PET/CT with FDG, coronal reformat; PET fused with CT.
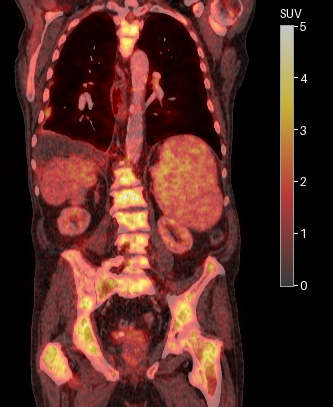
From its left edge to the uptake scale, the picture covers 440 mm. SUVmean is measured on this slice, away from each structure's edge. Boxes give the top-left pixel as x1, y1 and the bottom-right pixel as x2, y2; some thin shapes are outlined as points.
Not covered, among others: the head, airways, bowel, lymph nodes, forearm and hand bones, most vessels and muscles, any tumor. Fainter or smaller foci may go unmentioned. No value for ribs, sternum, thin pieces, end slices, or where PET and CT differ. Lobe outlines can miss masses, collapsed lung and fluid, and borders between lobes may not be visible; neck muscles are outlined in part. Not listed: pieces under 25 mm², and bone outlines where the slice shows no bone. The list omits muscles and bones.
The plane lies in the back part of the trunk.
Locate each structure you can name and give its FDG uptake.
Right adrenal gland at x1=93 y1=182 x2=99 y2=202. Urinary bladder x1=125 y1=330 x2=142 y2=340: peak SUV 2.3 in this picture. Left kidney x1=157 y1=216 x2=192 y2=252: SUVmean 1.9. The right kidney is at x1=57 y1=206 x2=90 y2=235, SUVmean 1.7. Liver at x1=40 y1=156 x2=95 y2=205. The left lower lobe is at x1=146 y1=64 x2=220 y2=157 and x1=147 y1=90 x2=150 y2=95. The right lower lobe is at x1=43 y1=66 x2=113 y2=149. Left upper lobe x1=138 y1=13 x2=202 y2=82: SUVmean 0.3. Right upper lobe x1=53 y1=13 x2=115 y2=83: SUVmean 0.3. Spleen: x1=152 y1=135 x2=221 y2=230. Aorta, x1=126 y1=51 x2=148 y2=162, SUVmean 1.4. The pulmonary artery is at x1=157 y1=86 x2=161 y2=93.